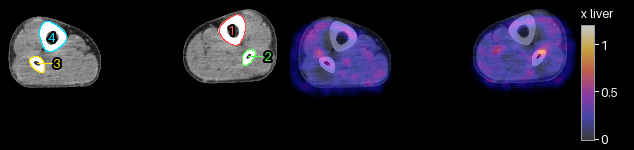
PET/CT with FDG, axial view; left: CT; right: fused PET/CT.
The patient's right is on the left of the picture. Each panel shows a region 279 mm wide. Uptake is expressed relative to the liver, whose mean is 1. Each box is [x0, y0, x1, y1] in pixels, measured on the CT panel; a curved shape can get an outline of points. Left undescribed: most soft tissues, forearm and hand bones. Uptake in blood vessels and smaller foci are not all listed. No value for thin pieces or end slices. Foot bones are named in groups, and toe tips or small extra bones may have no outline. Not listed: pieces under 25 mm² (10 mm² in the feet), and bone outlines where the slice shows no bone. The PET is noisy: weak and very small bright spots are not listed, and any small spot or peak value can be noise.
The slice passes through the lower legs.
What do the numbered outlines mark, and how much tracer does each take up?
1: left tibia, about 0.2 x liver
2: left fibula
3: right fibula
4: right tibia, about 0.2 x liver